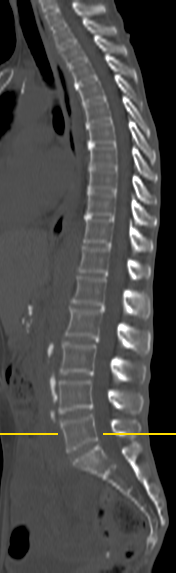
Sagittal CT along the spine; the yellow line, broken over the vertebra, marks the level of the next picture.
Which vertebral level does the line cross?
Level: L5.
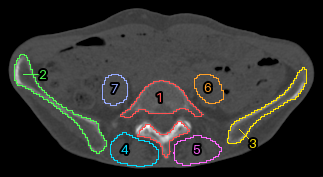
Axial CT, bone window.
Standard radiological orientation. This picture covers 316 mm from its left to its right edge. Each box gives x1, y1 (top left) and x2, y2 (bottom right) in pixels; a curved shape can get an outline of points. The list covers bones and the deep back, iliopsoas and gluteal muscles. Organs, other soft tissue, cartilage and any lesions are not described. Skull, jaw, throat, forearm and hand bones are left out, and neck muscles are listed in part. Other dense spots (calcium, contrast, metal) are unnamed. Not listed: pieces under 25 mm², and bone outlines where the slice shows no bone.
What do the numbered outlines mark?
1: L5
2: right iliac bone
3: left iliac bone
4: right paraspinal muscles
5: left paraspinal muscles
6: left psoas muscle
7: right psoas muscle
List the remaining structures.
Right gluteus medius: x1=50 y1=107 x2=79 y2=136